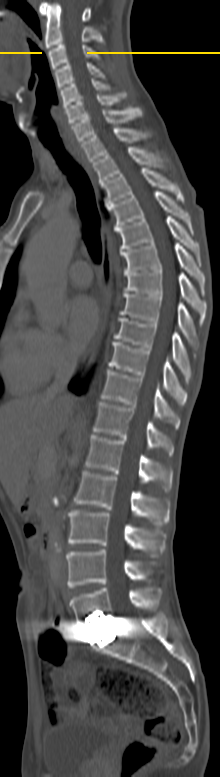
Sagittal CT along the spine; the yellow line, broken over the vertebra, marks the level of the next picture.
The line crosses the C3 vertebral body.
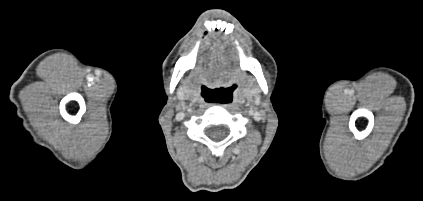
CT, axial slice, soft-tissue window.
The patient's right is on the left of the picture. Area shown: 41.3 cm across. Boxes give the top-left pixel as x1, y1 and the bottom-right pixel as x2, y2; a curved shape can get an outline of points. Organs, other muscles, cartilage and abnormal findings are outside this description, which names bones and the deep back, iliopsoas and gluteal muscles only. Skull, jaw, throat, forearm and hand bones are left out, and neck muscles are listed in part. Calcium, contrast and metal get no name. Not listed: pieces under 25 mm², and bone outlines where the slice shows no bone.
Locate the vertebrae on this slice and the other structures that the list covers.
C3 vertebra at x1=184 y1=106 x2=246 y2=155. Left humerus: x1=349 y1=108 x2=373 y2=139. Right humerus at x1=59 y1=92 x2=85 y2=124.